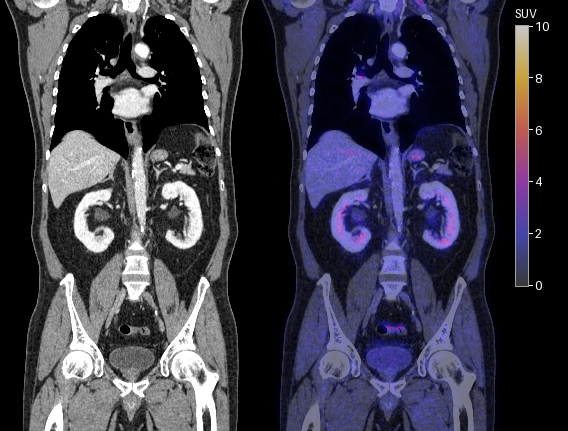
18F-FDG PET/CT, coronal slice; left: CT; right: fused PET/CT.
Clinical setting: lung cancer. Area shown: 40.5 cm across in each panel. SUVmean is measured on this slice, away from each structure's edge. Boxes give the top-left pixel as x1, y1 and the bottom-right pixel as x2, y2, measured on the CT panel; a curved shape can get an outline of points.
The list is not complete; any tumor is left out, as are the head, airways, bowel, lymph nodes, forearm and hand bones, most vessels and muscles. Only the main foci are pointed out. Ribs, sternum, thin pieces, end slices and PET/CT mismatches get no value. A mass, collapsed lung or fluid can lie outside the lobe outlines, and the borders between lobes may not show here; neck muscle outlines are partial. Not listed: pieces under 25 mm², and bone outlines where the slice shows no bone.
The plane lies in the middle of the trunk.
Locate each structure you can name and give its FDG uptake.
On this slice:
Left adrenal gland: x1=152 y1=166 x2=164 y2=178
Right adrenal gland: x1=103 y1=168 x2=113 y2=180
Urinary bladder: x1=109 y1=345 x2=153 y2=371; peak SUV 2.6 in this picture
Left kidney: x1=161 y1=181 x2=201 y2=248; SUVmean about 2.6
Right kidney: x1=74 y1=188 x2=113 y2=251; SUVmean about 2.5
Liver: x1=48 y1=130 x2=118 y2=207; SUVmean about 1.9
Left lower lobe: x1=141 y1=98 x2=208 y2=150; SUVmean about 0.4
Right lower lobe: x1=50 y1=96 x2=127 y2=157; SUVmean about 0.4
Right middle lobe: x1=56 y1=87 x2=95 y2=109; SUVmean about 0.3
Left upper lobe: x1=143 y1=16 x2=201 y2=103; SUVmean about 0.3
Right upper lobe: x1=58 y1=14 x2=122 y2=93; SUVmean about 0.3
Pancreas: x1=180 y1=165 x2=195 y2=174
Stomach: x1=151 y1=150 x2=167 y2=160; SUVmean about 3.0
Left atrium: x1=114 y1=89 x2=141 y2=115; SUVmean about 1.8
Aorta: x1=132 y1=145 x2=145 y2=225 and x1=135 y1=44 x2=148 y2=56; SUVmean about 1.8
Left iliac vein: x1=142 y1=290 x2=153 y2=306 and x1=158 y1=318 x2=164 y2=331
Right iliac vein: outline 121,288 125,288 122,302 118,305 108,326 105,326 107,315
Portal and splenic vein: x1=175 y1=162 x2=183 y2=169
Pulmonary artery: x1=140 y1=66 x2=153 y2=77 and x1=97 y1=79 x2=111 y2=88; SUVmean about 1.6
Left gluteus medius: x1=202 y1=290 x2=222 y2=362; SUVmean about 1.0
Right gluteus medius: x1=38 y1=286 x2=64 y2=364; SUVmean about 0.9
Left gluteus minimus: x1=194 y1=310 x2=212 y2=364; SUVmean about 0.9
Right gluteus minimus: x1=57 y1=302 x2=70 y2=351; SUVmean about 1.2
Left iliopsoas: x1=154 y1=260 x2=196 y2=338; SUVmean about 0.8
Right iliopsoas: x1=73 y1=255 x2=118 y2=339 and x1=63 y1=384 x2=71 y2=397; SUVmean about 0.7
Left ilium and acetabulum: outline 201,276 206,279 208,285 205,288 196,317 193,320 191,341 195,347 191,350 192,352 182,351 172,361 171,359 167,363 167,375 163,375 160,371 160,360 170,342 182,329 196,304; SUVmean about 1.1
Left pubic bone: x1=133 y1=380 x2=148 y2=396; SUVmean about 1.2
Right ilium and acetabulum: outline 67,273 72,273 73,276 72,299 78,319 99,350 103,360 104,371 100,376 95,375 94,363 91,364 87,356 73,352 70,347 73,340 72,322 66,297 66,288 63,283 60,283; SUVmean about 1.0
Right pubic bone: x1=113 y1=378 x2=130 y2=396; SUVmean about 1.1
Left femur: x1=171 y1=351 x2=217 y2=430; SUVmean about 0.6
Right femur: x1=62 y1=351 x2=92 y2=378 and x1=45 y1=401 x2=62 y2=430; SUVmean about 0.6
Left humerus: x1=202 y1=0 x2=217 y2=2
Right humerus: x1=33 y1=0 x2=58 y2=8; SUVmean about 0.7
Vertebrae (parts of four levels): x1=121 y1=0 x2=139 y2=10 and x1=128 y1=233 x2=142 y2=248 and x1=123 y1=256 x2=148 y2=274 and x1=123 y1=282 x2=148 y2=298; SUVmean about 1.8
Right ribs: x1=88 y1=12 x2=97 y2=15 and x1=72 y1=25 x2=79 y2=32 and x1=62 y1=44 x2=67 y2=50 and x1=58 y1=56 x2=61 y2=63 and x1=54 y1=71 x2=58 y2=78 and x1=53 y1=88 x2=56 y2=94 and x1=51 y1=104 x2=55 y2=113 and x1=50 y1=125 x2=53 y2=135 and x1=46 y1=151 x2=48 y2=158 and x1=43 y1=183 x2=45 y2=191
Left ribs: x1=166 y1=14 x2=173 y2=18 and x1=180 y1=27 x2=187 y2=35 and x1=192 y1=44 x2=196 y2=51 and x1=197 y1=58 x2=200 y2=65 and x1=201 y1=76 x2=204 y2=83 and x1=202 y1=91 x2=206 y2=97 and x1=204 y1=106 x2=209 y2=115 and x1=209 y1=125 x2=212 y2=133 and x1=215 y1=148 x2=219 y2=154 and x1=220 y1=180 x2=223 y2=189
On PET there is increased uptake at x1=185 y1=241 x2=188 y2=242, in or next to the left kidney (peak SUV 4.1 in this picture).
Focal uptake in the chest, right of the midline, at x1=100 y1=73 x2=106 y2=76: peak SUV 3.7 in this picture. Focal uptake in the lower neck, left of the midline, at x1=158 y1=0 x2=166 y2=7: peak SUV 3.5 in this picture.